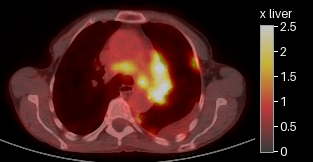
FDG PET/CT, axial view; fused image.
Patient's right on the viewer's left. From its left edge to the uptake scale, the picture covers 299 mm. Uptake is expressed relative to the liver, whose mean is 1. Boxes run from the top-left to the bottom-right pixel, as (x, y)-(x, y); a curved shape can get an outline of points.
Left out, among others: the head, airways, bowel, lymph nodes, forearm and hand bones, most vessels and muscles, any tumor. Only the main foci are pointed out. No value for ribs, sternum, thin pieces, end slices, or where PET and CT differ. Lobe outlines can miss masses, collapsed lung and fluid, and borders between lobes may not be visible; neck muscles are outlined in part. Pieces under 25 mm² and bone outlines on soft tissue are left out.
The slice passes through the chest.
Structures:
- Left lower lobe: (140, 102)-(191, 134); mean uptake 0.4 times the liver's
- Right lower lobe: (62, 100)-(108, 134)
- Left upper lobe: (143, 23)-(199, 108); mean uptake 0.4 times the liver's
- Right upper lobe: (53, 22)-(118, 121); mean uptake 0.3 times the liver's
- Aorta: (111, 31)-(140, 59) and (128, 87)-(152, 112); mean uptake 0.8 times the liver's
- Pulmonary artery: (150, 70)-(154, 75)
- Left deep back muscles: (123, 135)-(143, 146)
- Right deep back muscles: (95, 135)-(116, 147)
- Left scapula: outline (219, 98) (224, 99) (225, 103) (218, 107) (216, 118) (213, 123) (195, 139) (193, 147) (180, 147) (181, 144) (190, 142) (212, 122) (215, 115) (216, 102)
- Right scapula: outline (29, 95) (37, 96) (40, 120) (66, 144) (66, 147) (62, 148) (60, 141) (39, 121) (36, 105) (28, 98)
- Sternum: (116, 11)-(145, 23)
- Vertebrae (parts of two levels): (108, 99)-(131, 120) and (107, 112)-(115, 132) and (123, 127)-(130, 132) and (106, 128)-(133, 139)
- Right ribs: (70, 20)-(91, 43) and (50, 79)-(53, 91) and (49, 102)-(53, 112) and (55, 119)-(62, 128) and (85, 119)-(107, 140) and (67, 132)-(78, 139)
- Left ribs: (185, 36)-(198, 65) and (199, 92)-(203, 109) and (189, 117)-(198, 129) and (131, 119)-(140, 131) and (176, 133)-(185, 141) and (154, 137)-(171, 145)
Increased uptake in the chest, left of the midline, next to the left upper lobe and the left lower lobe covers (137, 52)-(172, 104) (peak over 2.5 x liver, where the scale ends). There is a focus of increased uptake in the chest, near the midline, next to the aorta (peak uptake 2.1 times the liver's mean), at (112, 62)-(136, 73). Focal uptake in the chest, left of the midline, next to the left upper lobe and a left rib, at (192, 59)-(197, 68): peak uptake 1.8 times the liver's mean.